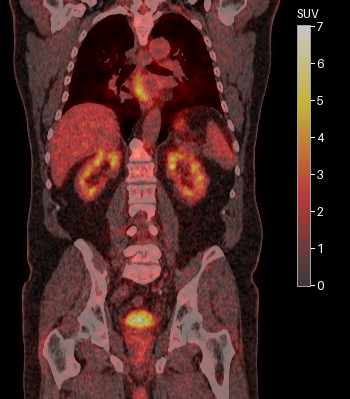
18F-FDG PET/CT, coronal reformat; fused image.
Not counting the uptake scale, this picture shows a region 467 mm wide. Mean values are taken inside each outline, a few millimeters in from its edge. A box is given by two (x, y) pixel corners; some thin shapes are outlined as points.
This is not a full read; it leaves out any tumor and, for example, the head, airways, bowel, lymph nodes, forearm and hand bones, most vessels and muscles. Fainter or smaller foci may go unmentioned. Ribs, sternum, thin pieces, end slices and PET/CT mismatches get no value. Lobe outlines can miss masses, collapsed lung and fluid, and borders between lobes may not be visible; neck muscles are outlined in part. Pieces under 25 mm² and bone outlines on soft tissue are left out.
The plane lies in the middle of the trunk.
| Structure | Location | Uptake |
|---|---|---|
| bladder | (125, 311)-(151, 327) | SUV up to 6.8 here |
| left kidney | (166, 154)-(208, 201) | mean SUV 3.1, above the liver |
| right kidney | (74, 150)-(121, 199) | mean SUV 3.1, above the liver |
| liver | (49, 103)-(120, 184) | mean SUV 2.1 |
| lower lobe of the left lung | outline (177, 81) (181, 82) (191, 96) (207, 97) (219, 103) (222, 113) (211, 106) (190, 106) (178, 111) (168, 122) (170, 126) (164, 138) (158, 141) (163, 107) (167, 101) (173, 100) (173, 90) (178, 85) | mean SUV 0.8, well below the liver |
| lower lobe of the right lung | outline (109, 75) (111, 75) (111, 78) (107, 82) (107, 87) (110, 90) (118, 90) (118, 95) (121, 99) (133, 99) (134, 97) (138, 103) (139, 113) (130, 127) (126, 139) (121, 134) (122, 131) (116, 112) (104, 104) (99, 102) (80, 102) (70, 106) (62, 113) (63, 107) (68, 100) (69, 90) (93, 88) (100, 83) (101, 77) (108, 77) and (122, 88)-(128, 91) | mean SUV 0.7, well below the liver |
| middle lobe of the right lung | (69, 79)-(100, 89) | - |
| upper lobe of the left lung | (152, 13)-(218, 102) | mean SUV 0.7, well below the liver |
| upper lobe of the right lung | (71, 15)-(132, 80) | mean SUV 0.5, well below the liver |
| spleen | (174, 120)-(232, 169) | mean SUV 1.7, below the liver |
| stomach with its contents | (176, 124)-(182, 130) | - |
| left atrium | (137, 79)-(156, 95) | mean SUV 2.1, similar to the liver |
| aorta | (141, 107)-(160, 145) and (149, 39)-(168, 59) | mean SUV 1.6, below the liver |
| pulmonary artery | (162, 60)-(177, 68) | mean SUV 2.2, similar to the liver |
| right paraspinal muscles | (124, 0)-(132, 3) | - |
| left gluteus medius | (204, 257)-(236, 325) | mean SUV 0.7 |
| right gluteus medius | (44, 245)-(81, 331) | mean SUV 0.7 |
| left gluteus minimus | (196, 281)-(217, 327) | mean SUV 0.8 |
| right gluteus minimus | outline (86, 279) (89, 283) (89, 293) (83, 310) (70, 325) (57, 329) (57, 326) (70, 314) (76, 304) | mean SUV 0.8 |
| left psoas muscle | (157, 184)-(176, 254) | mean SUV 0.8 |
| left iliopsoas muscle | (176, 255)-(200, 287) | mean SUV 0.9 |
| right psoas muscle | (109, 180)-(125, 243) | mean SUV 0.7 |
| right iliacus muscle | (93, 247)-(105, 267) | - |
| left iliac bone and acetabulum | outline (212, 245) (217, 245) (222, 251) (222, 256) (218, 256) (206, 263) (197, 279) (195, 302) (201, 321) (187, 325) (184, 328) (184, 334) (187, 337) (186, 342) (181, 346) (174, 347) (172, 351) (168, 351) (169, 333) (171, 332) (171, 324) (176, 312) (177, 294) (180, 288) (200, 269) (202, 255) | mean SUV 0.8 |
| left ischiopubic ramus and ischium | (155, 358)-(165, 372) | mean SUV 1.0 |
| right iliac bone, acetabulum and ischium | outline (79, 238) (88, 245) (93, 255) (93, 265) (101, 273) (105, 270) (106, 291) (102, 308) (107, 330) (108, 351) (122, 363) (120, 372) (115, 370) (115, 365) (110, 361) (109, 352) (92, 342) (86, 326) (80, 323) (79, 317) (90, 297) (92, 279) (86, 267) (84, 255) (74, 244) | mean SUV 0.9 |
| sacrum | (122, 262)-(159, 284) | mean SUV 1.6 |
| left clavicle | (188, 0)-(195, 3) | - |
| right clavicle | (77, 0)-(95, 6) | - |
| left femur | (182, 320)-(233, 398) | mean SUV 0.6 |
| right femur | (43, 322)-(92, 389) | mean SUV 0.6 |
| left humerus | (219, 0)-(245, 16) | mean SUV 0.4 |
| right humerus | (43, 0)-(62, 14) | mean SUV 0.5 |
| left scapula | (217, 6)-(233, 25) and (204, 0)-(210, 10) | mean SUV 0.9 |
| right scapula | (51, 2)-(84, 31) | mean SUV 0.8 |
| vertebrae (parts of 10 levels) | (158, 0)-(163, 1) and (131, 2)-(140, 8) and (144, 2)-(156, 8) and (124, 6)-(154, 27) and (135, 28)-(149, 42) and (140, 43)-(144, 44) and (129, 142)-(150, 160) and (126, 163)-(154, 181) and (127, 185)-(154, 201) and (129, 204)-(154, 214) and (149, 225)-(156, 233) and (127, 227)-(135, 235) and (123, 245)-(137, 256) and (133, 245)-(160, 261) | mean SUV 1.9 |
| right ribs | outline (119, 6) (124, 7) (126, 12) (123, 14) (121, 12) (115, 12) (114, 14) (104, 16) (100, 20) (94, 21) (94, 19) (100, 13) (109, 11) (110, 9) (115, 9) and (79, 30)-(86, 40) and (71, 47)-(76, 57) and (68, 62)-(72, 70) and (65, 77)-(69, 83) and (62, 92)-(67, 100) and (55, 111)-(60, 119) and (48, 129)-(51, 138) and (45, 152)-(48, 162) and (46, 180)-(50, 186) | - |
| left ribs | (154, 11)-(160, 18) and (191, 21)-(200, 27) and (204, 37)-(209, 46) and (209, 51)-(215, 61) and (214, 67)-(218, 76) and (216, 82)-(222, 91) and (221, 101)-(227, 111) and (228, 120)-(232, 130) and (233, 140)-(237, 149) and (235, 165)-(238, 173) and (230, 189)-(234, 196) | - |
On PET there is increased uptake at (169, 155)-(175, 168), (192, 165)-(196, 171) and (197, 176)-(201, 179), in or next to the left kidney (brightest of these: SUV up to 5.6 here). Increased uptake in or close to the right kidney lies at (89, 187)-(93, 194), (94, 157)-(100, 164) and (110, 155)-(115, 164); brightest of these: SUV up to 5.0 here.